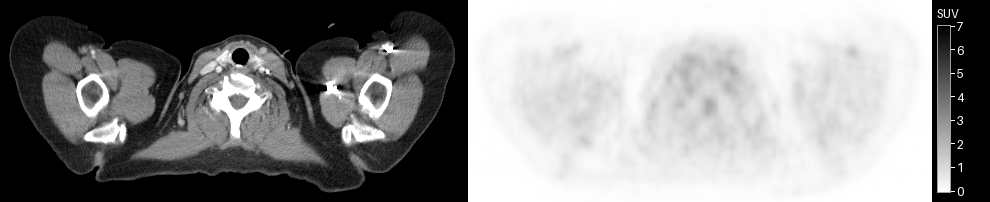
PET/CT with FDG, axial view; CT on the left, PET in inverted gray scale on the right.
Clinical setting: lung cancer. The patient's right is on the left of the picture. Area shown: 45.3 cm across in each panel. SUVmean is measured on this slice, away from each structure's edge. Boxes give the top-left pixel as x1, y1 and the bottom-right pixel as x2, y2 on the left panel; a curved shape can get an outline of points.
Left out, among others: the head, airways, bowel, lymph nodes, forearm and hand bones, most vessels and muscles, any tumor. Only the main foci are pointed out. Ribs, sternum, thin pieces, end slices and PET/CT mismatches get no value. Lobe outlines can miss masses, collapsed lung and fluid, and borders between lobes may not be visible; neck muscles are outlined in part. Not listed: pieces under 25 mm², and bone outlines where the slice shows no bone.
Lower neck.
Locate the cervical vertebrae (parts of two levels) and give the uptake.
At x1=230 y1=74 x2=252 y2=84 and outline 226,77 233,88 246,91 254,85 252,92 256,96 271,94 271,98 240,119 238,136 230,132 229,114 223,108 215,108 213,94 206,92 210,86 222,91; mean SUV 1.1.
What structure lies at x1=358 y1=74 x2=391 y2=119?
Left humerus, mean SUV 0.8.
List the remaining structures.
Right lobe of the thyroid: x1=217 y1=51 x2=227 y2=65
Left paraspinal muscles (part): x1=243 y1=117 x2=265 y2=142; mean SUV 1.2
Right scapula: x1=85 y1=119 x2=118 y2=142; mean SUV 0.8
Right paraspinal muscles (part): x1=203 y1=114 x2=226 y2=141; mean SUV 1.1
Right humerus: x1=77 y1=74 x2=108 y2=117; mean SUV 1.0
Left clavicle: x1=342 y1=125 x2=352 y2=142
Left scapula: x1=351 y1=115 x2=383 y2=141; mean SUV 1.0
Right clavicle: x1=118 y1=125 x2=125 y2=140
Left lobe of the thyroid: x1=252 y1=56 x2=262 y2=68